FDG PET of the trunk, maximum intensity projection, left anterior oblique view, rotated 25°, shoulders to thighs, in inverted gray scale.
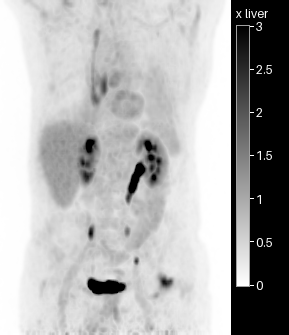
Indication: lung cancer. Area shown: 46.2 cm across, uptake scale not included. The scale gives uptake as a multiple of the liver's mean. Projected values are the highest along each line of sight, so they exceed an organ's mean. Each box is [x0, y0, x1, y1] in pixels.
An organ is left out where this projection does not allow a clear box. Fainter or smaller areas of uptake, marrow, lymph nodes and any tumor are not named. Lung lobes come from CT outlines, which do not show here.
From top to bottom:
Spleen: [137, 119, 181, 163]; around 0.7 on the scale as projected
Liver: [37, 122, 101, 215]; around 1.1 on the scale as projected
Left kidney: [129, 129, 169, 190]; peak above the display maximum of 3 x liver
Right kidney: [71, 129, 102, 188]; peak above the display maximum of 3 x liver
Bladder: [85, 277, 127, 295]; peak above the display maximum of 3 x liver
Focal uptake in the chest, right of the midline, at [99, 74, 108, 95]: up to 2.2 x liver. Focal uptake in the right lung field, in or next to the lower lobe of the right lung, at [90, 90, 100, 105]: up to 1.9 x liver.
Further areas of uptake project over the abdomen or pelvis at [160, 277, 172, 288] and [88, 227, 94, 238]; brightest of these: peak above the display maximum of 3 x liver.